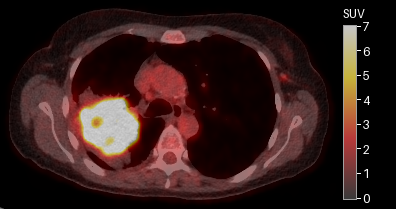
18F-FDG PET/CT, axial view; fused image.
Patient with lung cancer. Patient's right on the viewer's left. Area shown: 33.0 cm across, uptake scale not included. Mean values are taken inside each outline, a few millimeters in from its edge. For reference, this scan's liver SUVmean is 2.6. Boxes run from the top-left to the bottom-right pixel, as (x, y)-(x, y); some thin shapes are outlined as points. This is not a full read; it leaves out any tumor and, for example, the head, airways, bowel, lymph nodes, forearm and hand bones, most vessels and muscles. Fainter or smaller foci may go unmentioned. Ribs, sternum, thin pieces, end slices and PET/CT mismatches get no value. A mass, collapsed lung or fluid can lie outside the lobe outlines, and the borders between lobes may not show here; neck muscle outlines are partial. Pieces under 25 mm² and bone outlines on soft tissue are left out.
The slice passes through the chest.
Left lower lobe (187, 132)-(257, 177): SUVmean 0.4, well below the liver. The right lower lobe is at (136, 121)-(162, 164) and (89, 153)-(108, 168). Left upper lobe, (157, 35)-(276, 152), SUVmean 0.3, well below the liver. Right upper lobe (72, 35)-(156, 104) and outline (151, 118) (160, 119) (160, 121) (154, 128) (148, 148) (144, 149) (142, 155) (135, 160) (137, 152) (132, 149) (143, 137) (142, 119): SUVmean 0.5, well below the liver. Aorta (152, 65)-(185, 97) and (178, 113)-(199, 137): SUVmean 2.0, below the liver. The left deep back muscles are at (172, 172)-(196, 188), SUVmean 1.0. The right deep back muscles are at (140, 170)-(164, 185), SUVmean 1.0. Left scapula at (264, 116)-(301, 166). The right scapula is at (39, 102)-(72, 160). The sternum is at (160, 31)-(185, 43). Vertebra, outline (169, 127) (175, 129) (181, 138) (180, 160) (195, 171) (195, 176) (184, 169) (169, 173) (160, 167) (146, 169) (158, 159) (160, 136), SUVmean 2.0. Right ribs: (70, 60)-(78, 78) and (63, 99)-(67, 116) and (69, 133)-(77, 148) and (85, 161)-(103, 175). Left ribs: (259, 53)-(269, 69) and (275, 95)-(280, 111) and (268, 131)-(276, 147) and (183, 151)-(187, 160) and (230, 167)-(254, 181).
An area of increased uptake lies in the chest, right of the midline, next to the right upper lobe, covering (78, 97)-(139, 155); peak above SUV 7, the top of the scale.